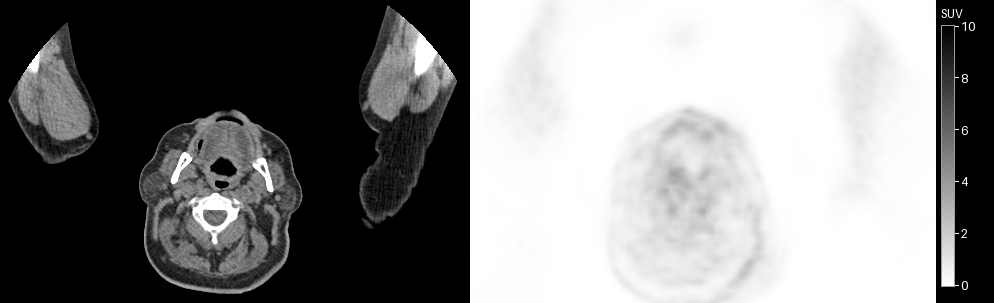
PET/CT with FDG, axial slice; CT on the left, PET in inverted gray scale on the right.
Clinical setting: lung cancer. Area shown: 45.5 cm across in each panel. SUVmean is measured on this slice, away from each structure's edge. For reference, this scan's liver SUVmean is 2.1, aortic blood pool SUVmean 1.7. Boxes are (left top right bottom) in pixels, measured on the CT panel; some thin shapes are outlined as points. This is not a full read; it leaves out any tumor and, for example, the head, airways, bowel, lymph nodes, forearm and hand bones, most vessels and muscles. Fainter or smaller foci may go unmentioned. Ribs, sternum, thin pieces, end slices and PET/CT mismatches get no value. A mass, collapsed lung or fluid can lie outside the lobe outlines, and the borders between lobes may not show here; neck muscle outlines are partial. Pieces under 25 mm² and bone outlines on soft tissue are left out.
Level of the upper cervical spine.
Anatomy and uptake:
- Left humerus: (416 45 431 72)
- Cervical vertebra: (191 193 240 243); SUVmean 1.9
A focus of increased uptake lies at the level of the upper neck, near the midline, in front of the spine, at (199 169 219 187); peak SUV 3.7 in this picture.